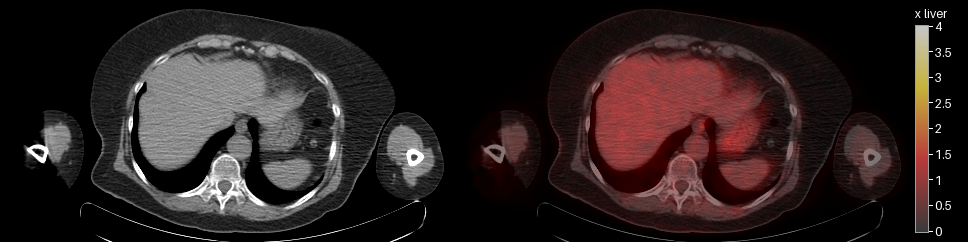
PET/CT with FDG, transverse slice; CT on the left, PET fused with CT on the right.
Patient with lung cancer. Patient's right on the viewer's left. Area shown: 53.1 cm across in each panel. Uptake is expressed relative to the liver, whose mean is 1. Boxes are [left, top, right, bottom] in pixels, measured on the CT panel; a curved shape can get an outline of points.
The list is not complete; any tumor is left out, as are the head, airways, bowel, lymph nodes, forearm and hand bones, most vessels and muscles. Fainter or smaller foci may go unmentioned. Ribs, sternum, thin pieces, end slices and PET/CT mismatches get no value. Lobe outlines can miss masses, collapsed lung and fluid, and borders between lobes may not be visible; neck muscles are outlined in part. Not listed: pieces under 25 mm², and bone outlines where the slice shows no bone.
Lower chest and upper abdomen.
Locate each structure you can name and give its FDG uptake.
Liver [139, 54, 300, 163]: here 1.0 times the whole liver's mean. Left lower lobe, outline 251,120 255,120 260,169 273,186 285,191 304,191 319,182 304,194 282,203 271,203 253,194 246,178 255,140 248,126, mean uptake 0.4 times the liver's. Right lower lobe, outline 145,84 145,90 137,99 136,136 142,156 154,168 164,172 181,169 201,153 212,137 225,129 233,129 231,135 214,152 204,177 188,190 171,192 157,187 143,173 134,156 134,106 138,92, mean uptake 0.5 times the liver's. Spleen [264, 159, 310, 187]: mean uptake 0.7 times the liver's. Stomach, [261, 110, 301, 150], mean uptake 1.0 times the liver's. The aorta is at [227, 134, 251, 159], mean uptake 0.8 times the liver's. The inferior vena cava is at [211, 118, 231, 130]. The left deep back muscles are at [226, 200, 269, 218], mean uptake 0.5 times the liver's. Right deep back muscles, [174, 197, 217, 212], mean uptake 0.4 times the liver's. Left humerus at [407, 149, 422, 165]. Right humerus at [28, 145, 47, 161]. The vertebrae (parts of two levels) are at [200, 155, 244, 203] and [217, 195, 230, 208]. The right ribs are at [155, 56, 166, 64] and [135, 82, 141, 92] and [128, 117, 132, 131] and [133, 161, 146, 183] and [173, 178, 209, 196]. Left ribs: [315, 74, 327, 84] and [333, 105, 339, 116] and [329, 142, 335, 159] and [240, 181, 263, 205] and [285, 187, 318, 209].